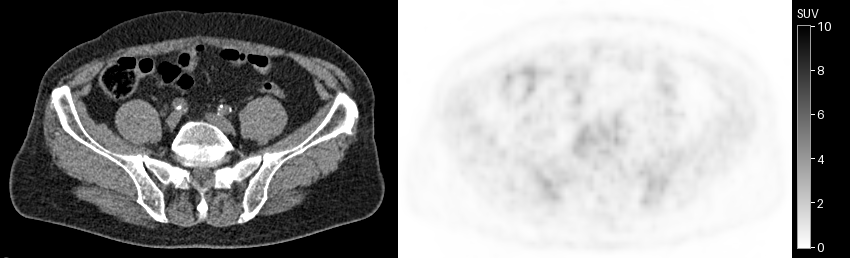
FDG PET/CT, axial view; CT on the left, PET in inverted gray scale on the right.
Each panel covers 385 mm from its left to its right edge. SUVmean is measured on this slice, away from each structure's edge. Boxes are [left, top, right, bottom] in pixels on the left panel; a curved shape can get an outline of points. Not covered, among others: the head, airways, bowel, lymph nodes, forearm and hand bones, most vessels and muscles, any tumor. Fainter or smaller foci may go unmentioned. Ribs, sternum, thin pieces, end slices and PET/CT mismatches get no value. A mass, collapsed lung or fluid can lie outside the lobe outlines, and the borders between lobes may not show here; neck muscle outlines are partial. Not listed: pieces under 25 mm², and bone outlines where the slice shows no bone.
Pelvis.
| Structure | Location | Uptake |
|---|---|---|
| left iliac artery | [218, 105, 230, 114] | - |
| right iliac artery | [171, 98, 186, 109] | - |
| left iliac vein | [205, 113, 232, 134] | mean SUV 1.8 |
| right iliac vein | [165, 111, 180, 127] | - |
| left paraspinal muscles | [210, 192, 238, 224] | mean SUV 0.6 |
| right paraspinal muscles | [167, 190, 197, 223] | mean SUV 0.6 |
| left gluteus maximus | [268, 193, 304, 209] | mean SUV 0.7 |
| right gluteus maximus | [73, 187, 141, 221] | mean SUV 0.6 |
| left gluteus medius | [273, 135, 349, 191] | mean SUV 0.8 |
| right gluteus medius | [47, 127, 135, 194] | mean SUV 0.8 |
| left psoas muscle | [239, 98, 284, 140] | mean SUV 0.8 |
| left iliacus muscle | outline 325,102 329,104 326,117 312,134 292,146 267,150 303,124 | mean SUV 0.7 |
| right iliopsoas muscle | [77, 101, 160, 152] | mean SUV 0.9 |
| left iliac bone | outline 339,91 349,96 357,107 350,134 319,141 300,154 287,158 270,176 266,200 257,214 249,220 239,221 244,212 245,190 261,169 265,153 290,150 312,135 327,117 | mean SUV 1.2 |
| right iliac bone | outline 62,85 69,87 76,114 97,144 117,155 141,156 141,166 163,195 166,221 151,217 139,203 138,187 120,164 76,140 64,129 53,103 53,90 | mean SUV 1.4 |
| sacrum | [142, 156, 189, 183] and [216, 156, 261, 181] and [182, 161, 215, 166] and [201, 188, 206, 204] | mean SUV 1.5 |
| vertebra | [173, 122, 232, 160] and [176, 181, 187, 187] and [214, 181, 229, 187] | mean SUV 2.2 |